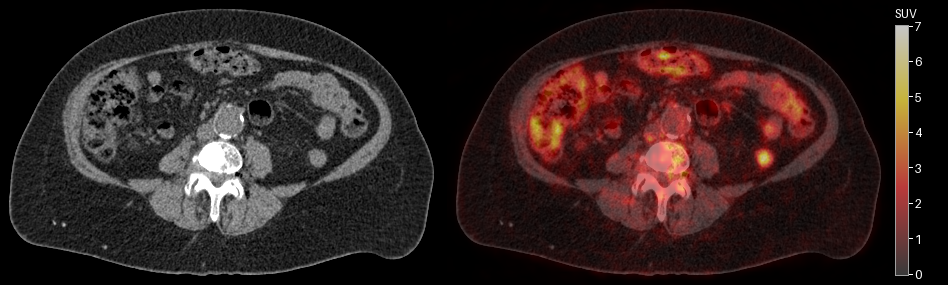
PET/CT with FDG, transverse slice; left: CT; right: fused PET/CT.
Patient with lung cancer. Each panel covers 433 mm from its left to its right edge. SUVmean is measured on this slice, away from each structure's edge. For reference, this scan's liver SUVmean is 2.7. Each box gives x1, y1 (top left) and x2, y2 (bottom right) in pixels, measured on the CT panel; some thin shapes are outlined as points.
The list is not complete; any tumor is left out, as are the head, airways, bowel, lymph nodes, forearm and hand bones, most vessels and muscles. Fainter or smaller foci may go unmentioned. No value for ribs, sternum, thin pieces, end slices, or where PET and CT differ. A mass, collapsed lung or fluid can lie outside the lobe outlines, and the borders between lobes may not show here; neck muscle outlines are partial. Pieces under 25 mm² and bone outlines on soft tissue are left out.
Abdomen.
[{"structure": "aorta", "location": "x1=213 y1=107 x2=242 y2=137", "uptake": "SUVmean 1.9, below the liver"}, {"structure": "inferior vena cava", "location": "x1=197 y1=124 x2=215 y2=138"}, {"structure": "left deep back muscles", "location": "x1=222 y1=192 x2=278 y2=234", "uptake": "SUVmean 0.9"}, {"structure": "right deep back muscles", "location": "x1=151 y1=187 x2=207 y2=228", "uptake": "SUVmean 1.2"}, {"structure": "left psoas", "location": "x1=245 y1=141 x2=270 y2=177", "uptake": "SUVmean 1.3"}, {"structure": "right psoas", "location": "x1=160 y1=139 x2=190 y2=172", "uptake": "SUVmean 1.1"}, {"structure": "vertebrae (parts of two levels)", "location": "x1=194 y1=141 x2=241 y2=172 and x1=185 y1=175 x2=196 y2=194 and outline 200,178 207,179 214,189 229,182 238,193 234,195 227,192 219,199 215,220 211,217 210,193 204,188 198,191 194,188 and x1=233 y1=181 x2=242 y2=195", "uptake": "SUVmean 2.8"}]
There is also increased uptake at x1=105 y1=123 x2=114 y2=144, x1=85 y1=119 x2=92 y2=133 and x1=212 y1=53 x2=221 y2=58 (brightest of these: peak SUV 5.9 in this picture), outside the named organs. Uptake is also increased at x1=312 y1=152 x2=321 y2=163 (peak SUV 6.0 in this picture).